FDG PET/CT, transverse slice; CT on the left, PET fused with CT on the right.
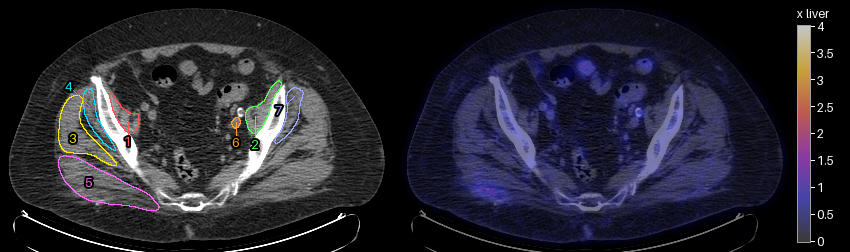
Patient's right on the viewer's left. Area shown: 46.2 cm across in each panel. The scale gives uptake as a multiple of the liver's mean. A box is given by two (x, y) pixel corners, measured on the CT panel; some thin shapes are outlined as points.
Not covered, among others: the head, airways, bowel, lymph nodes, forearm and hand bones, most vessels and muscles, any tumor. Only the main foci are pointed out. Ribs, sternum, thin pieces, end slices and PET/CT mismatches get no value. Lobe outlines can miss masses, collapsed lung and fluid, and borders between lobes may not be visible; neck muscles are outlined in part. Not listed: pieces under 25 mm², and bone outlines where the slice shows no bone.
Pelvis.
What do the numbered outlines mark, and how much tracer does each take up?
1: right iliopsoas, mean uptake 0.3 times the liver's
2: left iliopsoas, mean uptake 0.3 times the liver's
3: right gluteus medius, mean uptake 0.4 times the liver's
4: right gluteus minimus, mean uptake 0.3 times the liver's
5: right gluteus maximus, mean uptake 0.5 times the liver's
6: left external iliac vein
7: left gluteus minimus, mean uptake 0.3 times the liver's
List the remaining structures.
Left external iliac artery: (237, 108)-(243, 116)
Right external iliac artery: (141, 103)-(148, 110)
Right external iliac vein: (147, 110)-(156, 120)
Left gluteus maximus: (228, 155)-(330, 208); mean uptake 0.4 times the liver's
Left gluteus medius: (270, 91)-(326, 165); mean uptake 0.3 times the liver's
Left ilium: outline (283, 86) (285, 111) (281, 127) (270, 142) (258, 168) (241, 178) (252, 142) (266, 122) (274, 98) and (234, 181)-(237, 193); mean uptake 0.5 times the liver's
Right ilium: outline (93, 76) (100, 78) (116, 120) (133, 140) (140, 172) (129, 165) (101, 123) (96, 86) (91, 79); mean uptake 0.5 times the liver's
Sacrum: (157, 185)-(233, 210); mean uptake 0.3 times the liver's